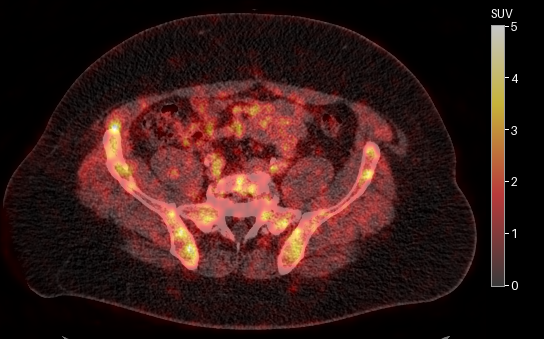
PET/CT with FDG, transverse slice; PET fused with CT.
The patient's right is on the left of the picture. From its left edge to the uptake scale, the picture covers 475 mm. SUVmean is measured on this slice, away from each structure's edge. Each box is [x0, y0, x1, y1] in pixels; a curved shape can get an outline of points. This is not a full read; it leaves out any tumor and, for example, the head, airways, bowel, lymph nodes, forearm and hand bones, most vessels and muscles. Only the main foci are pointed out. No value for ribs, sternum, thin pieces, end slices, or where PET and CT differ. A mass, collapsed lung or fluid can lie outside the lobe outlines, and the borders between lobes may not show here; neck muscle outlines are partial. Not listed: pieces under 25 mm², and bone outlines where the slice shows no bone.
The slice passes through the pelvis.
| Structure | Location | Uptake |
|---|---|---|
| left iliac artery | [271, 158, 287, 173] | - |
| right iliac artery | [204, 152, 216, 165] | - |
| left iliac vein | [244, 158, 273, 176] | SUVmean about 1.3 |
| right iliac vein | [206, 163, 220, 179] | - |
| left deep back muscles | [243, 243, 273, 276] | SUVmean about 0.8 |
| right deep back muscles | [201, 240, 233, 274] | SUVmean about 0.6 |
| left gluteus maximus | [304, 248, 356, 271] | SUVmean about 0.8 |
| right gluteus maximus | [120, 238, 171, 267] | SUVmean about 0.6 |
| left gluteus medius | [312, 163, 393, 248] | SUVmean about 1.1 |
| right gluteus medius | [78, 168, 168, 244] | SUVmean about 0.9 |
| left iliopsoas | [281, 145, 360, 207] | SUVmean about 0.9 |
| right iliopsoas | [123, 145, 200, 201] | SUVmean about 1.0 |
| left ilium | outline 368,141 378,145 380,156 366,190 315,228 304,247 303,258 282,275 278,269 278,257 284,243 298,227 304,213 334,207 355,186 364,145 | SUVmean about 2.4 |
| right ilium | outline 112,127 119,130 123,161 135,186 153,199 174,205 178,218 191,233 198,256 195,269 187,269 170,253 170,234 161,216 127,192 107,169 103,136 104,131 | SUVmean about 2.5 |
| sacrum | [178, 194, 301, 241] | SUVmean about 2.0 |
| vertebra | [216, 173, 269, 193] | SUVmean about 2.3 |